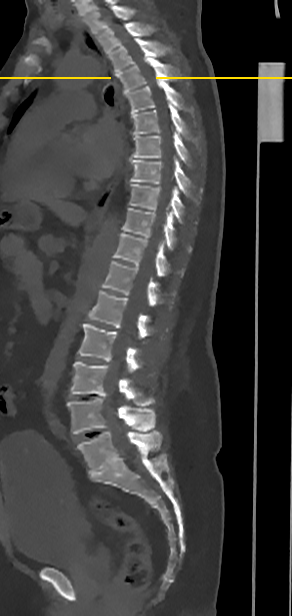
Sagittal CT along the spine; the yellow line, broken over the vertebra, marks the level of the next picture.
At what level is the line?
The line crosses the T4 vertebral body.
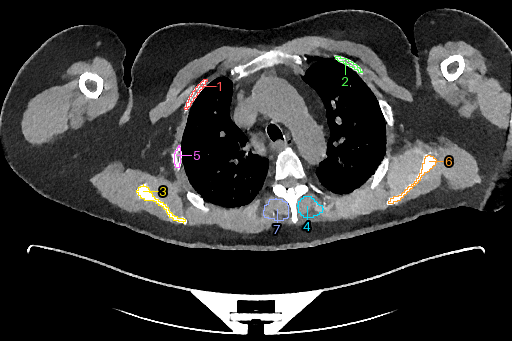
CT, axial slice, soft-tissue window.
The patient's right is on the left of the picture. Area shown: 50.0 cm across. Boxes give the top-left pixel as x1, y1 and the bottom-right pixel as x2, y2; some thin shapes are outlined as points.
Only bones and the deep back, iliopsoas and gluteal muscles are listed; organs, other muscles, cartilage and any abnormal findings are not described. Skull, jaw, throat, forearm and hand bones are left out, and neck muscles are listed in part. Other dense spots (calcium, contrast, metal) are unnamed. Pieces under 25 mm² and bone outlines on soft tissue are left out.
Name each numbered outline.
1: right rib 2
2: left rib 2
3: right scapula
4: left paraspinal muscles
5: right rib 3
6: left scapula
7: right paraspinal muscles
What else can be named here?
T4: x1=275 y1=150 x2=304 y2=178 and x1=273 y1=189 x2=306 y2=221
Part of T5: x1=296 y1=186 x2=306 y2=191 and x1=275 y1=186 x2=284 y2=191 and x1=313 y1=199 x2=320 y2=205
Left rib 3: x1=378 y1=101 x2=391 y2=124
Left rib 4: x1=372 y1=159 x2=388 y2=186
Right rib 1: x1=232 y1=68 x2=239 y2=73
Right rib 4: x1=188 y1=191 x2=207 y2=209
Sternum: x1=240 y1=50 x2=299 y2=75
Left humerus: x1=441 y1=54 x2=464 y2=80
Right humerus: x1=78 y1=72 x2=103 y2=97